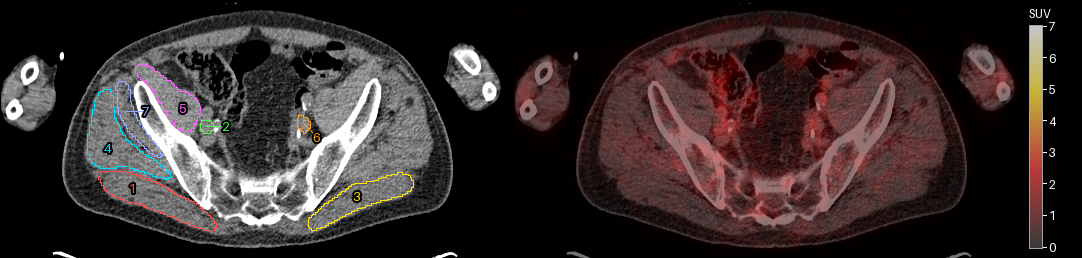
[18F]FDG PET/CT, axial view; left: CT; right: fused PET/CT.
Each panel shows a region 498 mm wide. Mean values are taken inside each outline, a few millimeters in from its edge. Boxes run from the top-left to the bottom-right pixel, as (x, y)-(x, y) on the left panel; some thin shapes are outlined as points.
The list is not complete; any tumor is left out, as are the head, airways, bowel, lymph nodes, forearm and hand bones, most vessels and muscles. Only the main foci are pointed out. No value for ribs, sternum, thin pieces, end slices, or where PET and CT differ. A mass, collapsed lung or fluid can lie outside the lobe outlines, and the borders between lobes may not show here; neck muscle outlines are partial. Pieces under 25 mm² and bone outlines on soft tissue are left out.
The slice passes through the pelvis.
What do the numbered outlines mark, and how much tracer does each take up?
1: right gluteus maximus, SUVmean 0.5
2: right iliac vein
3: left gluteus maximus, SUVmean 0.5
4: right gluteus medius, SUVmean 0.8
5: right iliopsoas, SUVmean 0.7
6: left iliac vein
7: right gluteus minimus, SUVmean 0.6
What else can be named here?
Left iliac artery: (301, 94)-(311, 111)
Right iliac artery: (201, 107)-(213, 119)
Left deep back muscles: (280, 221)-(291, 230)
Right deep back muscles: (224, 218)-(240, 228)
Left gluteus medius: (349, 95)-(428, 176); SUVmean 0.8
Left gluteus minimus: outline (391, 80) (404, 84) (404, 97) (387, 130) (365, 150) (357, 151) (358, 144) (380, 116) (385, 87); SUVmean 0.6
Left iliopsoas: (312, 60)-(376, 131); SUVmean 0.8
Left ilium: outline (374, 78) (379, 83) (380, 97) (373, 125) (351, 152) (330, 190) (311, 210) (309, 169) (314, 157) (312, 152) (324, 137) (348, 119) (366, 84); SUVmean 0.9
Right ilium: outline (138, 81) (148, 86) (163, 114) (177, 130) (194, 141) (207, 174) (207, 193) (202, 205) (181, 185) (166, 155) (144, 128) (134, 94); SUVmean 1.0
Sacrum: (203, 154)-(313, 225); SUVmean 0.8